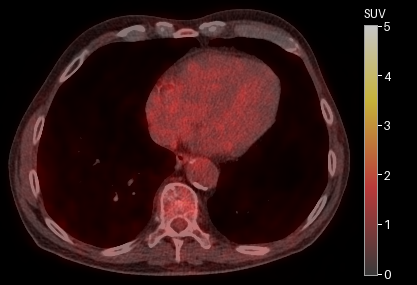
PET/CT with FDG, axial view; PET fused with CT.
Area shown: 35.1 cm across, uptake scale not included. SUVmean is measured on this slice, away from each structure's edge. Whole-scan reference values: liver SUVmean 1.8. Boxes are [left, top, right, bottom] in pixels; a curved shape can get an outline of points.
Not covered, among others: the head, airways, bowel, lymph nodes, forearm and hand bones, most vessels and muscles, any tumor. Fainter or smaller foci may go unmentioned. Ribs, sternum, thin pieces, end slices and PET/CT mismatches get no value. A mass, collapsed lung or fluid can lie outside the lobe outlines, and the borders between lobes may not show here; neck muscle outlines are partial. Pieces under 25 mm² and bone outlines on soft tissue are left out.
The slice passes through the chest.
Left lower lobe [208, 106, 327, 242]: SUVmean 0.3, well below the liver. The right lower lobe is at [37, 100, 175, 247], SUVmean 0.3, well below the liver. Right middle lobe [48, 38, 198, 113]: SUVmean 0.2, well below the liver. The left upper lobe is at outline 217,38 263,40 300,58 312,81 318,105 294,108 277,119 284,96 279,72 255,53 227,43 214,43, SUVmean 0.2, well below the liver. Myocardium, outline 254,60 264,61 280,75 283,85 280,110 272,128 255,147 243,154 230,154 225,149 244,143 267,119 273,104 273,78 264,68 253,68 224,104 211,108 201,119 200,109 236,72, SUVmean 0.8, below the liver. Left atrium [188, 126, 226, 151]: SUVmean 1.2, below the liver. Right atrium, [142, 81, 195, 145], SUVmean 1.3, below the liver. Left ventricle [202, 69, 273, 147]: SUVmean 1.2, below the liver. The right ventricle is at [174, 52, 253, 111], SUVmean 1.1, below the liver. Aorta [187, 158, 218, 188]: SUVmean 1.2, below the liver. Left deep back muscles, [182, 242, 233, 262], SUVmean 0.6. The right deep back muscles are at [133, 242, 173, 262], SUVmean 0.6. Vertebrae (parts of two levels) [148, 183, 210, 248] and [173, 238, 183, 257]: SUVmean 1.3. Right ribs at [59, 55, 82, 82] and [33, 117, 42, 144] and [30, 171, 38, 197] and [47, 220, 73, 244] and [104, 240, 135, 254]. Left ribs: [286, 41, 298, 54] and [321, 100, 332, 124] and [328, 151, 335, 176] and [302, 197, 326, 230] and [236, 246, 267, 254].